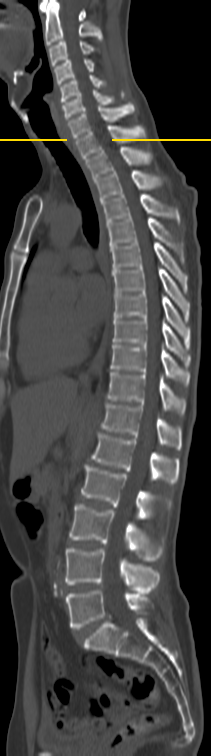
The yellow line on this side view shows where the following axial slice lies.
The line runs through the body of T1.
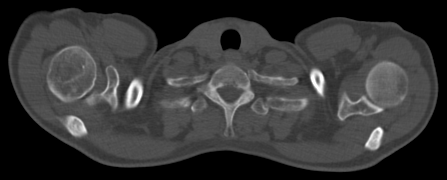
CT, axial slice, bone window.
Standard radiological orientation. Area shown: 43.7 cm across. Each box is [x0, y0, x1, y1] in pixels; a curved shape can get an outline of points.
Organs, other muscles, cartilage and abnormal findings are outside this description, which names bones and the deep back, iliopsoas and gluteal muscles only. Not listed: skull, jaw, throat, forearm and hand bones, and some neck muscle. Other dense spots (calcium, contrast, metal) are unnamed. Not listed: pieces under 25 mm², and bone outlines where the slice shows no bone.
T1 vertebra at outline 231,67 238,67 246,73 253,97 236,108 232,116 233,135 230,132 225,135 224,108 199,92 197,87 207,84 219,68. The part of T2 is at [251, 98, 267, 114] and [191, 99, 206, 110]. Left 1st rib: [250, 71, 296, 86]. Left 2nd rib at [266, 97, 307, 110]. The right 1st rib is at [167, 75, 205, 86]. Right 2nd rib at [164, 98, 190, 107]. Left clavicle: [311, 68, 324, 98]. Right clavicle at [124, 79, 142, 108]. Left humerus: [365, 61, 407, 108]. Right humerus: [47, 45, 96, 102]. Left scapula: [338, 92, 384, 119] and [365, 126, 384, 150]. Right scapula: [81, 67, 118, 109] and [58, 115, 86, 137]. Left deep back muscles: [236, 108, 264, 135]. Right deep back muscles: [194, 107, 223, 134].